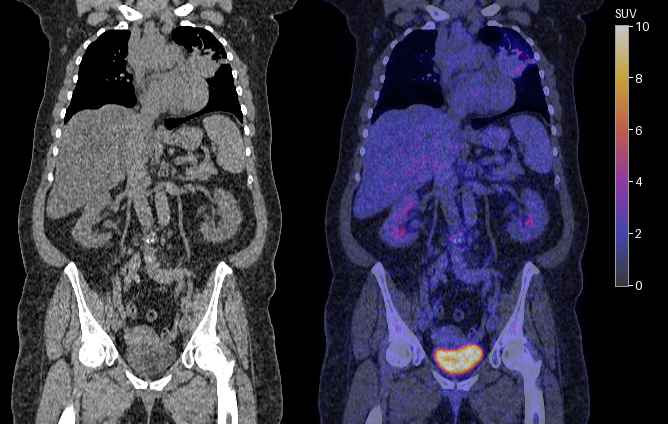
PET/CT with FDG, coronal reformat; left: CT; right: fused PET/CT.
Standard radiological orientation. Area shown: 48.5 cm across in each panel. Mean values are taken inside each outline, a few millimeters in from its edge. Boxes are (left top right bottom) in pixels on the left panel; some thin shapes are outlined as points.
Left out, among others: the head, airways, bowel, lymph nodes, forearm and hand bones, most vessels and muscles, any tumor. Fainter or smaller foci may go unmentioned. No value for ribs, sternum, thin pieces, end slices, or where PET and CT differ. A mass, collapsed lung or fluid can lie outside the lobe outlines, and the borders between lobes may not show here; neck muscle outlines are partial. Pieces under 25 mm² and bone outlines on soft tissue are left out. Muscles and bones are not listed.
The plane lies in the middle of the trunk.
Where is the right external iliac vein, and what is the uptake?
At (112 315 120 331); SUVmean 1.9.
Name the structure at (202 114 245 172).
Spleen, SUVmean 1.8.
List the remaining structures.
Pancreas: (185 159 217 179); SUVmean 1.5
Left ventricle: (177 81 197 108); SUVmean 1.6
Liver: (46 105 153 219); SUVmean 2.0
Right atrium: (141 92 151 110)
Right middle lobe: (73 68 133 95); SUVmean 0.6
Left upper lobe: (207 66 237 104) and (171 26 225 57); SUVmean 0.6
Right upper lobe: (79 30 129 72); SUVmean 0.6
Inferior vena cava: (126 146 151 228) and (137 103 158 136); SUVmean 1.8
Right iliac vein: (128 253 139 275); SUVmean 1.7
Left iliac vein: (147 263 170 282); SUVmean 2.1
Left iliac artery: (166 266 190 277); SUVmean 1.9
Stomach: (162 126 201 149); SUVmean 2.0
Pulmonary artery: (157 47 179 65); SUVmean 1.4
Left lower lobe: outline 221,101 229,101 230,103 238,103 239,105 239,108 240,109 240,112 241,113 241,121 240,121 240,120 238,119 237,116 235,115 234,113 232,113 231,112 225,112 224,110 215,110 214,112 205,112 204,113 199,113 198,115 194,115 193,117 190,117 189,119 187,119 186,121 184,121 183,123 179,123 178,125 176,125 175,127 173,127 172,128 166,128 166,126 165,125 165,122 166,120 179,120 180,118 186,118 187,116 191,116 192,114 196,114 197,113 200,113 201,111 203,110 203,109 205,109 206,108 207,105 214,105 215,103 220,103; SUVmean 0.4
Right thyroid lobe: (144 0 153 10)
Myocardium: (176 75 208 115); SUVmean 1.4
Left thyroid lobe: (154 0 165 12)
Left adrenal gland: (175 174 186 179) and (173 167 175 172)
Left external iliac vein: (179 315 186 333); SUVmean 1.7
Left kidney: (201 188 240 241); SUVmean 1.9
Right lower lobe: (65 90 135 121); SUVmean 0.3
Urinary bladder: (125 343 175 376); peak above SUV 10, the top of the scale
Right kidney: (73 191 111 247); SUVmean 2.4
Right iliac artery: (125 274 131 284) and (113 311 115 316)
Aorta: (154 182 168 224) and (143 36 163 59); SUVmean 1.4
Portal and splenic vein: (174 156 197 164) and (205 150 208 153)
Left atrium: (151 73 182 106); SUVmean 1.8
Increased uptake in or close to the left kidney lies at (220 220 222 222); peak SUV 4.7 in this picture. On PET there is increased uptake at (91 227 95 234), in or next to the right kidney (peak SUV 4.6 in this picture).
Focal uptake in the chest, left of the midline, next to the left upper lobe, at (207 51 219 57): peak SUV 3.6 in this picture. Focal uptake in the chest, left of the midline, at (205 66 214 72): peak SUV 3.6 in this picture. Focal uptake in the chest, left of the midline, next to the left upper lobe and a left rib, at (221 58 225 61): peak SUV 3.1 in this picture.